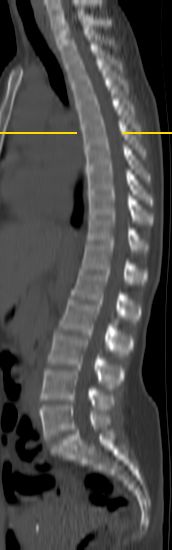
Sagittal CT along the spine; the yellow line, broken over the vertebra, marks the level of the next picture.
The line crosses the T7 vertebral body.
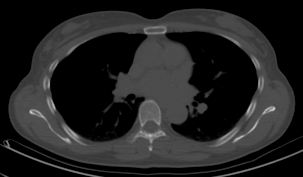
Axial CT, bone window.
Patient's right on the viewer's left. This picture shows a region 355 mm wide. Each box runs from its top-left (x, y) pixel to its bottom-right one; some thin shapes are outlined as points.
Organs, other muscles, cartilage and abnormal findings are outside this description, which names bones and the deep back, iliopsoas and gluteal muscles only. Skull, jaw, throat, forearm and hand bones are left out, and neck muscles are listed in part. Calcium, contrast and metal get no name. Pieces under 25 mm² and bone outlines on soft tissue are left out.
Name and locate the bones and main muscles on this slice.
T7 vertebra: (139, 100) to (160, 125) and (127, 131) to (165, 142). The left 3rd rib is at (220, 34) to (240, 46). The left 4th rib is at (252, 56) to (259, 69). Left 5th rib at (258, 78) to (263, 91). Left 6th rib: (245, 101) to (255, 118). The left 7th rib is at (212, 128) to (238, 146). Right 3rd rib at (67, 40) to (84, 54). Right 4th rib: (49, 60) to (57, 71). The right 5th rib is at (43, 77) to (49, 90). Right 6th rib: (47, 98) to (55, 114). Right 7th rib: (62, 124) to (85, 145). The sternum is at (144, 26) to (166, 34). Left scapula: (233, 106) to (274, 141). Right scapula: (29, 109) to (71, 143). Left deep back muscles: (154, 139) to (185, 154). The right deep back muscles are at (118, 139) to (147, 155).